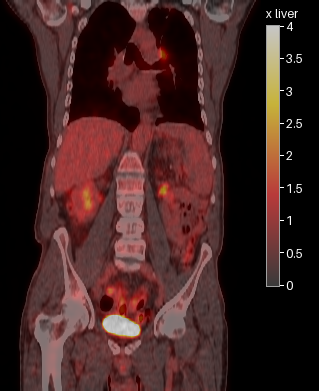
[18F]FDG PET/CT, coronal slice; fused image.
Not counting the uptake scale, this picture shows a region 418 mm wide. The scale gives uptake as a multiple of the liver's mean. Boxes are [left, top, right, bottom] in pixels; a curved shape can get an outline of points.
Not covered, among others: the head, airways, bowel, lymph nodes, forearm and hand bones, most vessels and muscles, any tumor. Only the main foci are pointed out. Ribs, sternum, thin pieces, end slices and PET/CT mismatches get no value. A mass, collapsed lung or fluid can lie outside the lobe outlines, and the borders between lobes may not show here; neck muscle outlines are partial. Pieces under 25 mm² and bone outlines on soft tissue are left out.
The plane lies in the middle of the trunk.
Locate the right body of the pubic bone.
At [109, 341, 119, 352].
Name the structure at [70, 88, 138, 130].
Lower lobe of the right lung, about 0.4 x liver.
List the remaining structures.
Left atrium: [124, 78, 154, 105]; about 0.8 x liver
Left ribs: [148, 0, 157, 8] and [185, 9, 193, 24] and [196, 34, 199, 43] and [198, 50, 201, 62] and [198, 66, 201, 74] and [198, 78, 202, 90] and [198, 94, 203, 102] and [202, 113, 206, 124] and [207, 131, 211, 143] and [213, 156, 215, 168] and [211, 194, 214, 202]
Right iliac artery: [94, 275, 108, 287]
Left iliopsoas muscle: outline 147,181 160,224 162,225 171,268 176,275 179,275 185,269 191,269 192,266 195,266 193,274 187,278 183,287 180,287 175,296 172,299 168,299 167,302 161,293 150,255 150,238 147,230 147,194 145,190 and [177, 332, 195, 359]; about 0.3 x liver
Right iliac vein: [104, 263, 113, 274] and [94, 285, 100, 299]
Right ribs: [122, 3, 127, 8] and [78, 19, 86, 30] and [73, 38, 76, 46] and [70, 53, 73, 62] and [67, 69, 72, 77] and [67, 81, 71, 90] and [65, 97, 70, 105] and [63, 113, 67, 124] and [57, 135, 61, 146] and [51, 156, 54, 168] and [50, 188, 53, 196]
Left external iliac vein: [155, 297, 161, 309]
Left clavicle: [183, 0, 190, 2]
Upper lobe of the right lung: [73, 3, 134, 74]; about 0.2 x liver
Right gluteus medius: [29, 241, 58, 318]; about 0.3 x liver
Right gluteus minimus: [44, 260, 64, 312]; about 0.4 x liver
Aorta: [133, 122, 150, 152] and [140, 31, 155, 46]; about 0.8 x liver
Right humerus: [37, 0, 66, 24]; about 0.4 x liver
Liver: [54, 119, 123, 196]; mean uptake on this slice 1.1 times the whole liver's mean
Left iliac vein: [141, 263, 151, 274]
Right iliac bone and acetabulum: outline 58,228 65,228 67,235 66,252 70,265 76,272 77,277 80,278 90,300 94,313 93,327 88,327 87,316 83,312 80,312 75,306 66,306 66,303 62,302 65,296 64,266 61,250 54,237 54,231 57,231; about 0.6 x liver
Lower lobe of the left lung: outline 160,84 166,100 165,108 167,112 174,119 189,119 190,122 198,122 199,125 202,122 203,127 194,127 193,124 188,124 187,121 160,121 159,124 156,124 157,119 162,119 164,115 163,109 158,102 158,97 161,96
Left humerus: [205, 0, 233, 21]; about 0.2 x liver
Right kidney: [71, 181, 99, 221]; about 1.4 x liver
Left gluteus minimus: [194, 272, 206, 324]; about 0.3 x liver
Pulmonary artery: [111, 66, 129, 77] and [146, 50, 160, 65]; about 0.7 x liver
Left scapula: [193, 0, 200, 5]
Vertebrae (parts of 7 levels): [130, 0, 139, 5] and [129, 6, 145, 18] and [118, 153, 143, 171] and [117, 175, 143, 193] and [117, 197, 142, 215] and [116, 219, 143, 237] and [114, 241, 145, 259]; about 0.8 x liver
Right clavicle: [81, 0, 89, 8]
Sacrum: [116, 260, 138, 271]
Right femur: [34, 303, 88, 390]; about 0.4 x liver
Left kidney: [163, 191, 173, 202]
Right adrenal: [111, 147, 119, 165]
Left gluteus medius: [206, 266, 217, 318]; about 0.3 x liver
Middle lobe of the right lung: [70, 72, 113, 105]; about 0.2 x liver
Left femur: [163, 316, 184, 337]; about 0.2 x liver
Bladder: [103, 319, 139, 337]; peak above the display maximum of 4 x liver
Right scapula: [73, 6, 77, 15]
Upper lobe of the left lung: [148, 9, 201, 124]; about 0.3 x liver
Left iliac artery: [150, 272, 156, 281] and [158, 288, 161, 296]
Right iliopsoas muscle: [70, 185, 113, 287] and [64, 344, 67, 352]; about 0.4 x liver
Left iliac bone and acetabulum: outline 202,244 207,244 211,250 211,255 198,275 193,296 190,297 190,302 187,303 184,315 174,315 171,321 165,325 164,334 158,334 156,337 153,334 156,316 166,306 166,303 169,303 180,293 191,275 196,271 199,265; about 0.5 x liver
Left pubis: [125, 341, 140, 356]
Spleen: [161, 125, 211, 193] and [172, 147, 174, 152]; about 0.8 x liver
Increased uptake in or close to the left kidney lies at [161, 188, 165, 193]; up to 2.7 x liver. Increased uptake in or close to the right kidney lies at [84, 191, 90, 209]; up to 2.3 x liver.
Focal uptake in the left lung field, in or next to the upper lobe of the left lung, at [159, 47, 166, 58]: up to 2.1 x liver.